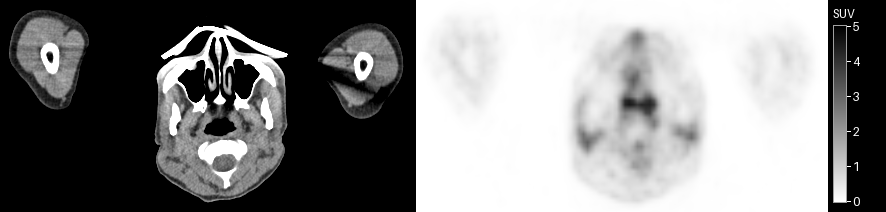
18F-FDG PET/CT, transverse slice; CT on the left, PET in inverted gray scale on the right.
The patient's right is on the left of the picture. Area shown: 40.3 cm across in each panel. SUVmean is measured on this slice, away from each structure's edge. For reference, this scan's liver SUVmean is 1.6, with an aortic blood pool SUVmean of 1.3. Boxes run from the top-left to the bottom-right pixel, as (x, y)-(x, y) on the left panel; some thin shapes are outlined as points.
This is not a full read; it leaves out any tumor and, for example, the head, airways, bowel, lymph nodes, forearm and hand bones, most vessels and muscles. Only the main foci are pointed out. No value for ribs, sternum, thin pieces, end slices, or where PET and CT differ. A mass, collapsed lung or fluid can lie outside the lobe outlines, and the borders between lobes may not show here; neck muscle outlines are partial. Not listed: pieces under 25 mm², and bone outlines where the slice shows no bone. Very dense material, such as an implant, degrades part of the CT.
Level of the upper cervical spine.
The left humerus is at (354, 52)-(372, 80), SUVmean 0.4. Right humerus, (41, 43)-(58, 74), SUVmean 0.3. The cervical vertebrae (parts of two levels) are at (239, 140)-(246, 152) and (205, 140)-(241, 162) and (199, 143)-(206, 158) and (218, 171)-(232, 187).
A focus of increased uptake lies at the level of the upper neck, over 4 cm in front of the spine, near the midline, at (205, 72)-(240, 119); peak SUV 4.5 in this picture. There is a focus of increased uptake at the level of the upper neck, far right of the midline (peak SUV 3.1 in this picture), at (166, 133)-(175, 147).